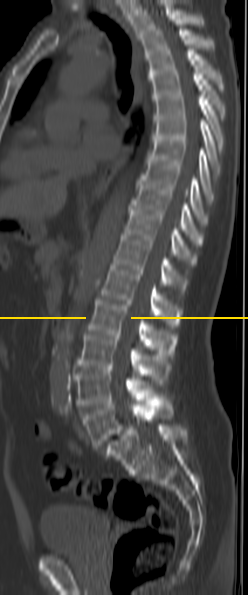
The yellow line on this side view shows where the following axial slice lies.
The line runs through the body of L2.
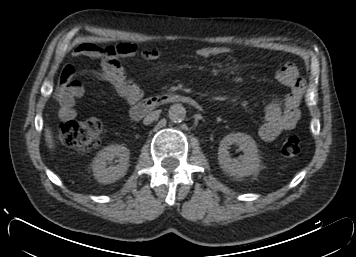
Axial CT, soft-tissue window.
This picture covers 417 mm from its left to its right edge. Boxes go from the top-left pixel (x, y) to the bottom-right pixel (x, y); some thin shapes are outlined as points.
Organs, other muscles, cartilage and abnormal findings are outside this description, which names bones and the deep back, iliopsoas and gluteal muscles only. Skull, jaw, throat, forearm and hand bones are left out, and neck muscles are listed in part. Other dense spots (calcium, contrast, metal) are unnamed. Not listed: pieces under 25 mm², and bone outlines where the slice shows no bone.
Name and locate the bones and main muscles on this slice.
Labeled structures:
Part of L1: (166, 174) to (184, 204) and (157, 176) to (166, 184)
L2 vertebra: (138, 129) to (202, 186)
Left 10th rib: (311, 120) to (319, 134)
Left 11th rib: (291, 171) to (305, 186)
Left 12th rib: (238, 194) to (257, 200)
Right 9th rib: (41, 88) to (51, 94)
Right 10th rib: (35, 115) to (41, 130)
Right 11th rib: (46, 170) to (60, 185)
Right 12th rib: (91, 196) to (108, 202)
Left deep back muscles: (178, 178) to (236, 222)
Right deep back muscles: (106, 183) to (163, 221)
Left psoas: (191, 139) to (204, 163)
Right psoas: (139, 146) to (150, 166)